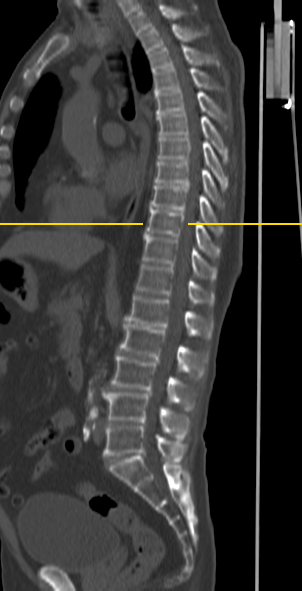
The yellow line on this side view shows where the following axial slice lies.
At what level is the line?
Level: T10.
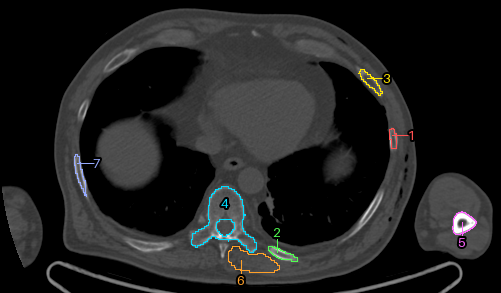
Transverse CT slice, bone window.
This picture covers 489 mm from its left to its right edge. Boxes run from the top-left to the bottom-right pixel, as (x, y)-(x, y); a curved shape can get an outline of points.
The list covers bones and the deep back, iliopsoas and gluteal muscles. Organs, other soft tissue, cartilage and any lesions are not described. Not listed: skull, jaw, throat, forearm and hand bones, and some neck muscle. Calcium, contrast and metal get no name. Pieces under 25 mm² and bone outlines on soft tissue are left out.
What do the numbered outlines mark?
1: left 8th rib
2: left 10th rib
3: left 7th rib
4: T10 vertebra
5: left humerus
6: left deep back muscles
7: right 9th rib
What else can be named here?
Part of T9: (220, 243)-(227, 258)
Left 9th rib: (349, 189)-(384, 236)
Right 7th rib: (104, 49)-(133, 70)
Right 8th rib: (78, 99)-(88, 119)
Right 10th rib: (124, 237)-(176, 250) and (199, 217)-(204, 224)
Right deep back muscles: (164, 245)-(217, 265)